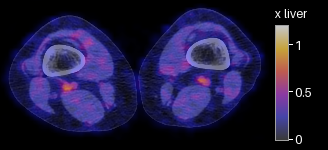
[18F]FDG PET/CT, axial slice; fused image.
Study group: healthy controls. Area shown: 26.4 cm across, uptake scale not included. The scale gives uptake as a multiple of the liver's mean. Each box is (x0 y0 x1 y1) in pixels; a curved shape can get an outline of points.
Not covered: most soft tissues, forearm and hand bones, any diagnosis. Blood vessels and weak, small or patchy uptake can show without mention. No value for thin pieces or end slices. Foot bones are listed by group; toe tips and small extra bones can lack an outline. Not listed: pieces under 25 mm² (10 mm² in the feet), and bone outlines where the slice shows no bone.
Thighs.
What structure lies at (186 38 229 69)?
Left femur, mean uptake 0.1 times the liver's.
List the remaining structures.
Right femur: (42 45 85 76); mean uptake 0.1 times the liver's